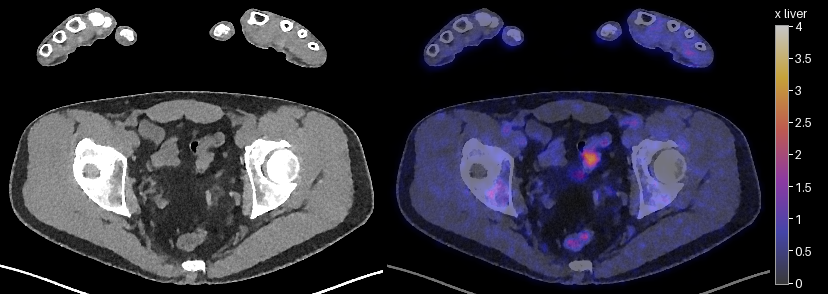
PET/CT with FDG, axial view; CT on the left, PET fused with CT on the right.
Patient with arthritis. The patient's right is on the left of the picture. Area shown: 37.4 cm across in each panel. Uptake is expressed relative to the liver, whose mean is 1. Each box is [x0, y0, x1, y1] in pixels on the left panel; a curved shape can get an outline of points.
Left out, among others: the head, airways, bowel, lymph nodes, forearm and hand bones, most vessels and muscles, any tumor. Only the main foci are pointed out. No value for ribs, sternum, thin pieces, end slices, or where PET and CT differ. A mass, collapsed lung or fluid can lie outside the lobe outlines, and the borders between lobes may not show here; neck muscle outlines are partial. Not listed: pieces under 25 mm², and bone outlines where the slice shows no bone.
Pelvis.
[{"structure": "left external iliac or femoral artery", "location": "[245, 115, 256, 127]"}, {"structure": "right external iliac or femoral artery", "location": "[116, 121, 124, 131]"}, {"structure": "left external iliac or femoral vein", "location": "[236, 125, 250, 145]"}, {"structure": "right external iliac or femoral vein", "location": "[125, 131, 138, 147]"}, {"structure": "left gluteus maximus", "location": "outline 345,180 350,189 349,207 338,221 247,267 230,273 214,270 220,258 249,235 280,218 305,211 329,197", "uptake": "about 0.3 x liver"}, {"structure": "right gluteus maximus", "location": "outline 29,192 57,208 122,229 162,258 170,266 170,271 159,273 143,267 104,245 43,221 29,207", "uptake": "about 0.3 x liver"}, {"structure": "left gluteus medius", "location": "[308, 129, 345, 204]", "uptake": "about 0.4 x liver"}, {"structure": "right gluteus medius", "location": "[28, 123, 71, 208]", "uptake": "about 0.4 x liver"}, {"structure": "left gluteus minimus", "location": "[293, 149, 319, 200]", "uptake": "about 0.4 x liver"}, {"structure": "right gluteus minimus", "location": "outline 63,138 71,176 90,202 72,193 57,171 57,145", "uptake": "about 0.3 x liver"}, {"structure": "left iliopsoas muscle", "location": "[253, 112, 293, 137]", "uptake": "about 0.4 x liver"}, {"structure": "right iliopsoas muscle", "location": "[81, 114, 127, 150]", "uptake": "about 0.3 x liver"}, {"structure": "left iliac bone and acetabulum", "location": "[244, 139, 297, 218]", "uptake": "about 0.6 x liver"}, {"structure": "right iliac bone and acetabulum", "location": "[74, 139, 130, 216]", "uptake": "about 0.6 x liver"}, {"structure": "coccyx or lowest sacrum", "location": "[183, 260, 205, 270]"}, {"structure": "left femur", "location": "[266, 150, 300, 182]", "uptake": "about 0.1 x liver"}]
Further areas of uptake in the abdomen or pelvis: [197, 152, 209, 164]; up to 3.0 x liver.